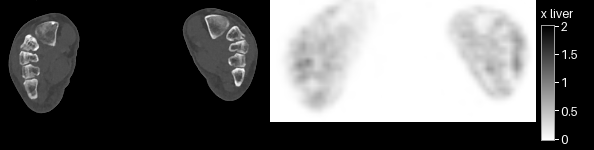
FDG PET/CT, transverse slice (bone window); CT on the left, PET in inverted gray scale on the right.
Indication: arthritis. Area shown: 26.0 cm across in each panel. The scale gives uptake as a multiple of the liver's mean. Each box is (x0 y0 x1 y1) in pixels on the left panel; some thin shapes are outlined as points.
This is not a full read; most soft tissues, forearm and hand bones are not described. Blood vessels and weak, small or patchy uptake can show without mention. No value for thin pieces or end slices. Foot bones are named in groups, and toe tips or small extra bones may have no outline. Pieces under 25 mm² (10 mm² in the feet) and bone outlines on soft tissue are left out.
The slice passes through the ankles or feet.
[{"structure": "left metatarsal bones", "location": "(205 15 248 87)", "uptake": "mean uptake 0.3 times the liver's"}, {"structure": "right metatarsal bones", "location": "(19 21 58 100)", "uptake": "mean uptake 0.5 times the liver's"}]